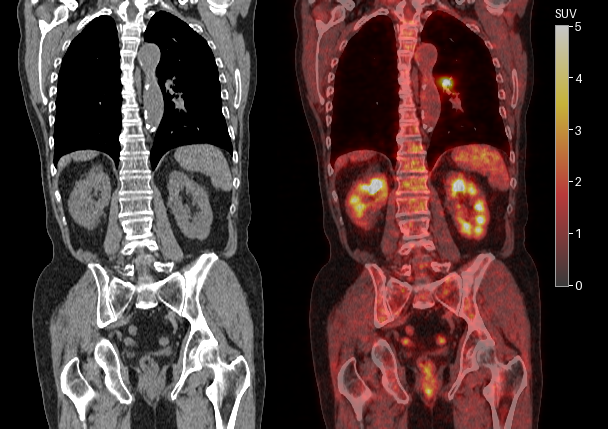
FDG PET/CT, coronal reformat; left: CT; right: fused PET/CT.
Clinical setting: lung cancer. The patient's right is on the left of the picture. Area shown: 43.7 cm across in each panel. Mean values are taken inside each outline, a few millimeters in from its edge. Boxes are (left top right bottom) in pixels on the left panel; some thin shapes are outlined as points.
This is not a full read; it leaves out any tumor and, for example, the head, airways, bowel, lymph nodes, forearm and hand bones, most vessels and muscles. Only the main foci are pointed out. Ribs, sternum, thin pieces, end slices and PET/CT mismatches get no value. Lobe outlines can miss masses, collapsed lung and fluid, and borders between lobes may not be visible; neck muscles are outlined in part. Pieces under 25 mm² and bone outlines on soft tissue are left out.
The plane lies in the back part of the trunk.
Structures:
- Left kidney: (168 170 212 239); SUVmean 2.9
- Right kidney: (68 170 110 228); SUVmean 2.9
- Liver: (57 150 97 169); SUVmean 1.4
- Left lower lobe: (150 67 231 168); SUVmean 0.4
- Right lower lobe: (53 69 121 164); SUVmean 0.3
- Left upper lobe: (144 11 218 78); SUVmean 0.3
- Right upper lobe: (58 15 119 83); SUVmean 0.3
- Spleen: (173 144 231 190); SUVmean 1.9
- Aorta: (138 43 163 130); SUVmean 1.2
- Right gluteus maximus: (51 324 62 349); SUVmean 0.8
- Left gluteus medius: (204 262 250 351); SUVmean 1.0
- Right gluteus medius: (56 270 95 361); SUVmean 0.9
- Left gluteus minimus: outline 206,317 212,318 217,324 219,331 223,333 230,347 230,351 225,351 217,340; SUVmean 1.0
- Left psoas: (153 191 180 259); SUVmean 0.9
- Right psoas: (104 193 118 254); SUVmean 0.8
- Left hip bone: outline 204,253 215,253 217,257 217,259 215,260 213,264 213,267 212,269 210,270 210,273 209,273 207,275 207,278 205,279 205,282 204,284 202,285 202,287 201,287 199,290 199,293 198,294 198,302 199,303 199,306 201,309 202,316 205,320 205,323 207,324 207,327 208,329 210,330 210,332 212,333 212,336 214,337 215,340 217,341 217,344 216,345 216,347 211,347 210,349 206,349 205,351 203,351 202,353 200,354 200,359 202,362 202,364 199,370 192,370 191,372 189,372 188,373 187,376 186,376 184,378 179,388 179,391 178,391 176,393 175,395 175,398 173,398 172,400 171,398 171,392 172,391 172,388 173,386 174,386 175,384 177,383 178,380 180,379 180,377 181,376 181,373 182,372 182,369 183,368 183,356 184,355 184,350 186,346 186,343 189,338 189,335 192,329 191,322 189,321 188,318 185,316 182,316 182,311 183,310 183,307 184,306 184,302 185,301 185,288 184,287 184,281 184,287 185,288 186,287 186,279 185,278 185,272 189,272 190,270 191,270 192,268 194,267 196,262 198,261 200,257 201,257 202,255 204,254; SUVmean 1.2
- Right hip bone: (94 339 132 404); SUVmean 1.1
- Right ilium: (87 262 114 327); SUVmean 1.7
- Sacrum: (107 272 184 319); SUVmean 1.5
- Left clavicle: (178 0 186 5)
- Right clavicle: (58 0 76 10); SUVmean 0.5
- Left femur: (199 347 249 428); SUVmean 0.9
- Right femur: (60 358 94 422); SUVmean 0.7
- Left humerus: (206 0 233 6); SUVmean 0.6
- Left scapula: (234 69 240 108) and (209 7 225 16) and (191 0 197 3); SUVmean 1.0
- Right scapula: outline 60,4 67,7 66,20 60,21 52,27 44,34 41,41 41,91 46,99 43,102 38,76 38,54 41,38 39,21 40,19 46,22 52,21 54,11 and (31 0 37 3); SUVmean 0.9
- Vertebrae (parts of 17 levels): (135 0 156 8) and (118 2 127 8) and (111 7 143 25) and (122 26 140 40) and (120 39 138 53) and (120 54 134 66) and (121 67 132 80) and (122 81 132 93) and (123 94 136 108) and (122 109 139 121) and (120 124 142 138) and (120 139 147 153) and (119 155 149 173) and (118 176 151 194) and (118 197 152 216) and (121 217 151 239) and (122 240 157 254) and (145 255 149 256) and (153 262 172 273) and (115 264 132 274); SUVmean 2.0
- Right ribs: outline 103,7 110,9 110,14 98,14 97,16 94,16 90,20 86,21 79,29 77,29 77,26 81,21 83,21 86,17 95,15 and (117 24 121 31) and (62 41 69 50) and (53 58 60 68) and (51 73 56 81) and (49 88 55 96) and (49 101 55 111) and (49 116 53 126) and (49 137 52 147) and (51 165 55 175) and (56 191 59 201) and (63 217 64 224)
- Left ribs: (161 2 170 8) and (148 11 153 16) and (190 24 202 33) and (142 26 144 29) and (208 41 214 50) and (216 58 222 66) and (219 75 226 81) and (220 90 227 98) and (222 107 228 119) and (228 127 234 140) and (233 152 237 162) and (234 178 238 186) and (230 204 234 213)
Increased uptake in or close to the left kidney lies at (175 180 187 190), (198 202 205 209) and (200 217 206 222); brightest of these: peak above SUV 5, the top of the scale. Increased uptake in or close to the right kidney lies at (75 197 79 201), (79 204 85 209) and (84 180 105 194); highest among them: peak above SUV 5, the top of the scale.
There is a focus of increased uptake in the left lung field, in or next to the left lower lobe (peak above SUV 5, the top of the scale), at (161 77 176 89).